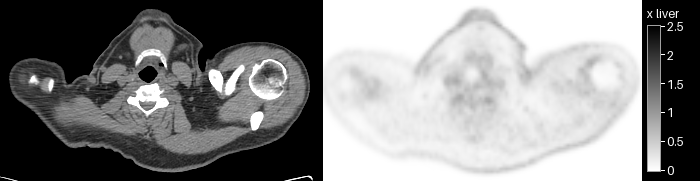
18F-FDG PET/CT, axial view; CT on the left, PET in inverted gray scale on the right.
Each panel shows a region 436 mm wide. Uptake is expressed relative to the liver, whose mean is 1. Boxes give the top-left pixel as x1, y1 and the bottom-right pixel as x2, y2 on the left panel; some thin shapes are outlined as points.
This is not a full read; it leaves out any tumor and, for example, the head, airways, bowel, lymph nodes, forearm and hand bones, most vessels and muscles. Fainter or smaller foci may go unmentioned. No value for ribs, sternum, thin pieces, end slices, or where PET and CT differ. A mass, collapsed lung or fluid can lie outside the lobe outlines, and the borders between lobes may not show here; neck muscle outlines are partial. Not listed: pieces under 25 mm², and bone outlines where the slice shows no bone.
The slice passes through the middle of the neck.
Outlined structures:
Left clavicle: x1=208 y1=69 x2=223 y2=93; mean uptake 0.3 times the liver's
Right clavicle: x1=48 y1=80 x2=53 y2=90
Left humerus: x1=249 y1=59 x2=286 y2=99; mean uptake 0.3 times the liver's
Left scapula: x1=223 y1=65 x2=249 y2=96 and x1=251 y1=112 x2=263 y2=129; mean uptake 0.4 times the liver's
Right scapula: x1=29 y1=76 x2=38 y2=84
Cervical vertebrae (parts of two levels): x1=141 y1=85 x2=155 y2=91 and outline 156,89 163,91 158,96 166,98 167,104 156,107 148,114 140,107 128,102 130,96 136,96 137,90 140,90 142,96 151,97; mean uptake 0.7 times the liver's